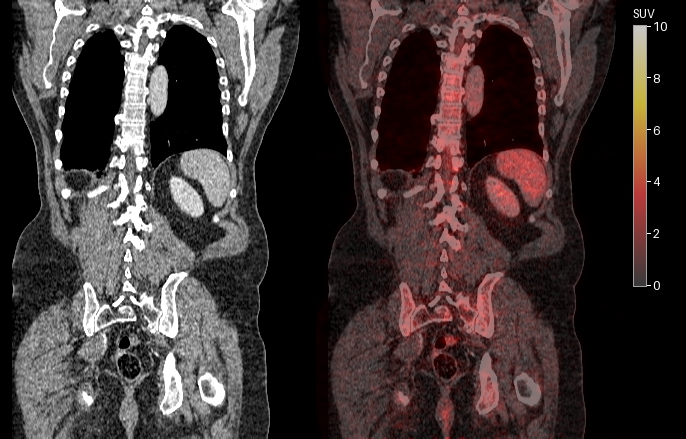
18F-FDG PET/CT, coronal view; CT on the left, PET fused with CT on the right.
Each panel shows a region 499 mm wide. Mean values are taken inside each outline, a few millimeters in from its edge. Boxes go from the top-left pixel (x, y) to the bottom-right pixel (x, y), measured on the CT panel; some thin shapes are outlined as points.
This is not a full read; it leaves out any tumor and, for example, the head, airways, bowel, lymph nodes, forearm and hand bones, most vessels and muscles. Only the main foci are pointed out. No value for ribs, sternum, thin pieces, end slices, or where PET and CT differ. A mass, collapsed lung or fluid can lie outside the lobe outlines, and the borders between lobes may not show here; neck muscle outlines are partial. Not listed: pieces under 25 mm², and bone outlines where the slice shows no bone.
The plane lies in the back part of the trunk.
The left kidney is at (169, 176) to (203, 217), SUVmean 2.5. Left lower lobe, (150, 47) to (226, 166), SUVmean 0.6. The right lower lobe is at (60, 66) to (123, 170), SUVmean 0.6. The left upper lobe is at (163, 26) to (217, 74), SUVmean 0.5. The right upper lobe is at (73, 30) to (121, 78), SUVmean 0.4. Spleen (180, 148) to (229, 205): SUVmean 2.8. The aorta is at (149, 66) to (168, 117), SUVmean 1.7. Left deep back muscles (133, 236) to (168, 284) and (152, 0) to (170, 14): SUVmean 1.0. Right deep back muscles, (82, 212) to (123, 299) and (122, 0) to (142, 23), SUVmean 0.8. Left gluteus maximus, (227, 345) to (239, 389) and (210, 420) to (231, 438), SUVmean 0.6. Right gluteus maximus, (19, 302) to (70, 438), SUVmean 0.5. The left gluteus medius is at (178, 280) to (234, 370), SUVmean 0.8. The right gluteus medius is at (71, 289) to (83, 314), SUVmean 0.6. The left ilium is at (158, 272) to (187, 337), SUVmean 2.1. The left hip bone is at (159, 353) to (182, 414), SUVmean 1.7. The right ilium is at (82, 281) to (98, 335), SUVmean 2.1. The right ischium is at (82, 392) to (92, 404). Sacrum, (94, 304) to (135, 329) and (130, 296) to (161, 329) and (112, 296) to (123, 305), SUVmean 1.9. Left femur (198, 373) to (223, 404): SUVmean 0.5. Left humerus (242, 0) to (267, 10): SUVmean 0.9. The left scapula is at outline (227, 0) (241, 0) (246, 8) (254, 11) (252, 19) (254, 72) (242, 106) (239, 104) (238, 98) (243, 91) (245, 71) (240, 50) (239, 28) (232, 16) (222, 12) (222, 6), SUVmean 1.0. The right scapula is at outline (55, 0) (61, 0) (62, 5) (65, 8) (74, 9) (75, 11) (76, 9) (77, 11) (86, 11) (86, 12) (82, 12) (81, 14) (75, 14) (74, 12) (70, 12) (69, 14) (66, 14) (65, 16) (63, 16) (61, 20) (57, 24) (54, 30) (54, 40) (50, 49) (51, 63) (50, 65) (47, 66) (47, 68) (45, 69) (44, 73) (46, 80) (50, 84) (49, 87) (46, 87) (43, 78) (43, 71) (44, 70) (43, 68) (45, 64) (47, 64) (49, 61) (50, 47) (53, 38) (53, 30) (57, 20) (57, 13) (55, 10), SUVmean 1.0. Vertebrae (parts of 18 levels), (144, 0) to (149, 1) and (141, 6) to (151, 14) and (136, 13) to (168, 29) and (124, 24) to (140, 38) and (147, 30) to (157, 37) and (132, 39) to (138, 55) and (143, 43) to (152, 59) and (127, 56) to (147, 74) and (126, 75) to (146, 89) and (124, 90) to (146, 104) and (117, 107) to (144, 121) and (121, 124) to (143, 138) and (120, 139) to (142, 155) and (119, 156) to (123, 168) and (136, 158) to (142, 170) and (113, 173) to (128, 200) and (134, 174) to (142, 190) and (120, 195) to (145, 226) and (110, 199) to (118, 207) and (138, 218) to (151, 230) and (113, 219) to (119, 224) and (124, 229) to (139, 247) and (140, 240) to (143, 249) and (124, 250) to (131, 260) and (124, 268) to (129, 277) and (122, 281) to (134, 292), SUVmean 2.3. The right ribs are at (86, 24) to (97, 31) and (115, 24) to (123, 33) and (74, 39) to (82, 50) and (121, 41) to (131, 46) and (125, 53) to (129, 61) and (68, 56) to (74, 65) and (124, 68) to (126, 72) and (63, 73) to (69, 82) and (61, 88) to (67, 97) and (59, 107) to (64, 117) and (55, 129) to (61, 142) and (116, 137) to (119, 145) and (110, 158) to (117, 166) and (55, 159) to (61, 168) and (88, 186) to (105, 196) and (62, 189) to (68, 198). The left ribs are at outline (174, 13) (175, 15) (182, 15) (183, 17) (195, 19) (197, 23) (201, 24) (201, 27) (197, 27) (193, 23) (183, 22) (182, 20) (176, 20) (173, 22) (171, 20) (171, 15) and (160, 30) to (165, 37) and (207, 38) to (215, 46) and (152, 43) to (157, 52) and (216, 58) to (223, 67) and (151, 58) to (153, 63) and (220, 77) to (226, 85) and (222, 90) to (228, 100) and (222, 105) to (228, 113) and (222, 124) to (227, 136) and (227, 150) to (231, 160) and (143, 158) to (146, 166) and (146, 182) to (150, 188) and (230, 189) to (234, 196) and (214, 214) to (217, 220).